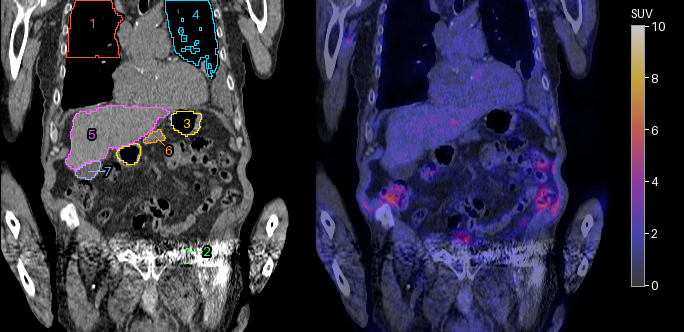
PET/CT with FDG, coronal view; left: CT; right: fused PET/CT.
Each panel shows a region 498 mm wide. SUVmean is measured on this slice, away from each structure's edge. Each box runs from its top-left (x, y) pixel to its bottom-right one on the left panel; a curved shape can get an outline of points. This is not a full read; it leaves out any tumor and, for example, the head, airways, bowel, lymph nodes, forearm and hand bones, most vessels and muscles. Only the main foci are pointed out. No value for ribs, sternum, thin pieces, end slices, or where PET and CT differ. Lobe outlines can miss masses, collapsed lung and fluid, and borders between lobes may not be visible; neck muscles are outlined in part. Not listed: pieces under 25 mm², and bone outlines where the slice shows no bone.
The plane lies in the front part of the trunk.
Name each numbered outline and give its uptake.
1: right upper lobe, SUVmean 0.4, well below the liver
2: left femoral artery
3: stomach, SUVmean 0.3, well below the liver
4: left upper lobe, SUVmean 0.5, well below the liver
5: liver, SUVmean 2.1
6: pancreas, SUVmean 1.3, below the liver
7: gallbladder, SUVmean 1.0, below the liver
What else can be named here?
Right lower lobe: (62, 88) to (108, 108)
Right middle lobe: (63, 56) to (118, 97) and (80, 96) to (85, 97); SUVmean 0.5, well below the liver
Myocardium: outline (171, 60) (189, 62) (203, 73) (208, 94) (203, 104) (195, 104) (194, 106) (179, 104) (159, 89) (159, 86) (155, 83) (155, 77) (159, 74) (159, 64) (161, 62) (170, 62); SUVmean 1.7, below the liver
Right atrium: (112, 60) to (145, 98); SUVmean 1.4, below the liver
Left ventricle: (167, 66) to (203, 100) and (157, 69) to (158, 74); SUVmean 1.7, below the liver
Right ventricle: (137, 77) to (176, 104); SUVmean 1.7, below the liver
Aorta: (129, 11) to (160, 68); SUVmean 1.6, below the liver
Right external iliac or femoral artery: (109, 238) to (114, 245)
Right external iliac or femoral vein: (112, 244) to (116, 252)
Pulmonary artery: (147, 30) to (169, 57); SUVmean 1.8, similar to the liver
Left iliopsoas: (216, 231) to (222, 235)
Right iliopsoas: (77, 221) to (104, 248) and (82, 263) to (94, 277); SUVmean 1.4
Left pubic bone: (152, 253) to (173, 278); SUVmean 1.2
Left hip bone: (194, 248) to (205, 258)
Right pubic bone: (116, 249) to (149, 278); SUVmean 1.6
Right ilium: (60, 203) to (78, 228); SUVmean 1.5
Left humerus: (245, 0) to (265, 33); SUVmean 0.9
Right humerus: (9, 0) to (39, 78); SUVmean 0.9
Right scapula: (40, 0) to (46, 7)
Right ribs: (65, 6) to (70, 12) and (63, 26) to (67, 35) and (61, 45) to (65, 53) and (60, 66) to (64, 78) and (53, 90) to (59, 104) and (51, 124) to (55, 134)
Left ribs: (214, 9) to (219, 18) and (216, 28) to (222, 37) and (220, 49) to (225, 61) and (227, 77) to (233, 89) and (235, 111) to (239, 125)
There is a focus of increased uptake at the level of the chest, 17 cm right of the midline (peak SUV 3.2 in this picture), at (30, 36) to (36, 42).
There is also increased uptake at (223, 201) to (233, 207), (220, 189) to (230, 200), (237, 201) to (242, 213), (149, 234) to (153, 241) and (223, 163) to (228, 168) (highest among them: peak SUV 5.4 in this picture), outside the named organs. Uptake is also increased at (68, 191) to (81, 203) (peak SUV 6.0 in this picture).